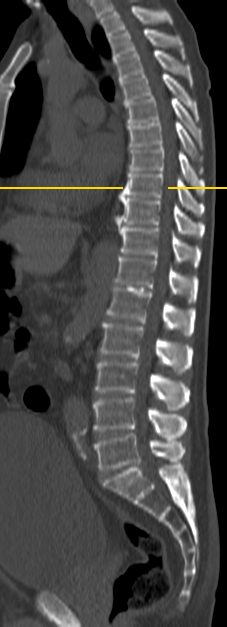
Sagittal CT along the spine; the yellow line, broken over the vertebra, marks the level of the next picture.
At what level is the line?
Level: T9.
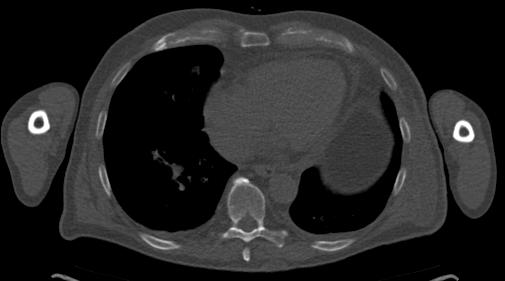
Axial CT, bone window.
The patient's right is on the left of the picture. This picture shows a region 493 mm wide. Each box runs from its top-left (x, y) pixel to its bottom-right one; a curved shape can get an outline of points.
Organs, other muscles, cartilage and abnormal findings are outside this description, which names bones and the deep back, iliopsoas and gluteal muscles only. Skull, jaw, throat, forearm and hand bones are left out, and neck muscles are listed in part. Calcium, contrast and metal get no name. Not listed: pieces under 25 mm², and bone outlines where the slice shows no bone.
The part of T8 is at (243, 246) to (248, 259). T9 vertebra at (215, 181) to (283, 247). The left 5th rib is at (335, 35) to (353, 51). Left 6th rib: (381, 69) to (396, 90). Left 7th rib: (400, 119) to (410, 142). Left 8th rib at (394, 169) to (405, 195). Left 9th rib at (311, 240) to (353, 250). The right 5th rib is at (154, 39) to (164, 50). Right 6th rib at (111, 63) to (128, 87). Right 7th rib: (97, 112) to (105, 138). Right 8th rib at (100, 166) to (110, 196). The right 9th rib is at (141, 234) to (180, 248). Sternum at (240, 31) to (269, 46). Left humerus at (453, 119) to (474, 143). Right humerus at (27, 109) to (49, 135). Left deep back muscles: (252, 242) to (307, 261). Right deep back muscles: (194, 240) to (242, 259).